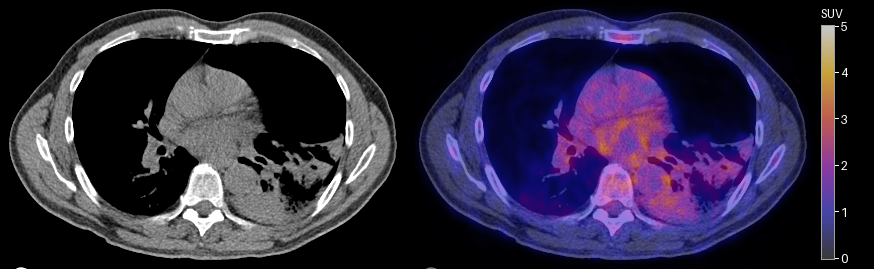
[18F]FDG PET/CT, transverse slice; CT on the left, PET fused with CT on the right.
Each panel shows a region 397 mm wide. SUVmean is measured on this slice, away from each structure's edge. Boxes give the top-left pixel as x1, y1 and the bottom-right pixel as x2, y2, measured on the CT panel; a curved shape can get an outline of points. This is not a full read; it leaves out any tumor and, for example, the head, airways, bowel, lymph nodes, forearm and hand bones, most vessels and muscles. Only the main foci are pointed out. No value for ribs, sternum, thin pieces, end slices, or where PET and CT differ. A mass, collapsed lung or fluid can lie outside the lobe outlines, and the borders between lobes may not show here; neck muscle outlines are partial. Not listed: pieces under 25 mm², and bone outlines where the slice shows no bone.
Chest.
Anatomy and uptake:
- Right lower lobe: x1=81 y1=147 x2=197 y2=214; SUVmean about 1.0
- Right middle lobe: x1=73 y1=45 x2=178 y2=151; SUVmean about 0.5
- Left upper lobe: x1=205 y1=44 x2=344 y2=140; SUVmean about 0.2
- Right upper lobe: x1=119 y1=39 x2=207 y2=75 and x1=76 y1=142 x2=89 y2=157; SUVmean about 0.3
- Left atrium: x1=184 y1=122 x2=232 y2=154; SUVmean about 2.1
- Aorta: x1=172 y1=82 x2=209 y2=117 and x1=224 y1=164 x2=255 y2=194; SUVmean about 1.9
- Main pulmonary artery: x1=208 y1=70 x2=246 y2=104; SUVmean about 1.6
- Left deep back muscles: x1=207 y1=224 x2=252 y2=246; SUVmean about 0.7
- Right deep back muscles: x1=158 y1=221 x2=197 y2=243; SUVmean about 0.8
- Left scapula: outline 372,144 375,149 368,164 353,180 347,183 363,153
- Right scapula: outline 38,135 45,140 56,170 74,186 74,190 57,176 51,163 41,155 36,142
- Sternum: x1=194 y1=30 x2=234 y2=43
- Vertebra: x1=185 y1=165 x2=221 y2=206 and outline 185,212 202,219 221,215 223,220 213,221 201,234 191,220 184,218; SUVmean about 2.2
- Right ribs: x1=99 y1=35 x2=127 y2=51 and x1=70 y1=72 x2=83 y2=92 and x1=65 y1=118 x2=72 y2=143 and x1=76 y1=165 x2=98 y2=204 and x1=159 y1=197 x2=185 y2=220
- Left ribs: x1=290 y1=39 x2=321 y2=60 and x1=336 y1=76 x2=349 y2=100 and x1=345 y1=121 x2=352 y2=146 and x1=312 y1=175 x2=340 y2=215 and x1=223 y1=207 x2=246 y2=224